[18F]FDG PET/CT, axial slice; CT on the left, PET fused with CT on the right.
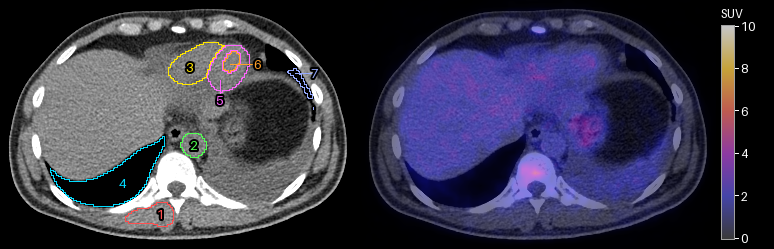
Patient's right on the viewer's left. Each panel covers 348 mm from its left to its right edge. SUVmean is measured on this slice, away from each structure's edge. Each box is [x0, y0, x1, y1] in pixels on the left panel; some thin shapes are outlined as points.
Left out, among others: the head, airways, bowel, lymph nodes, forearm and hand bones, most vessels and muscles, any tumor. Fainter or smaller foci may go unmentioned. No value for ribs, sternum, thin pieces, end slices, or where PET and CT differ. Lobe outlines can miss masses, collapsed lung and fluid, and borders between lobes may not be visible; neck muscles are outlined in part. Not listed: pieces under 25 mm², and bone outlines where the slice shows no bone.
Lower chest and upper abdomen.
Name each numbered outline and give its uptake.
1: right paraspinal muscles, mean SUV 0.9
2: aorta, mean SUV 2.0
3: right ventricle, mean SUV 1.8
4: lower lobe of the right lung, mean SUV 0.6
5: heart muscle
6: left ventricle
7: lower lobe of the left lung
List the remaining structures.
Liver: [39, 50, 164, 178]; mean SUV 2.2
Upper lobe of the left lung: [267, 45, 296, 70]
Stomach with its contents: [225, 116, 242, 143]
IVC: [140, 119, 164, 143]; mean SUV 1.4
Left paraspinal muscles: [182, 202, 233, 224]; mean SUV 0.7
Vertebrae (parts of two levels): [155, 153, 197, 198] and [146, 198, 153, 206] and [201, 198, 208, 205] and [169, 199, 183, 211]; mean SUV 2.9
Right ribs: [57, 48, 75, 63] and [33, 88, 42, 106] and [33, 136, 39, 158] and outline 153,178 157,188 141,205 127,210 113,210 138,196 and [51, 187, 79, 209]
Left ribs: [287, 51, 301, 67] and [313, 85, 321, 103] and [313, 128, 319, 149] and [273, 176, 303, 203] and outline 198,177 218,194 243,204 244,207 229,207 212,202 196,187